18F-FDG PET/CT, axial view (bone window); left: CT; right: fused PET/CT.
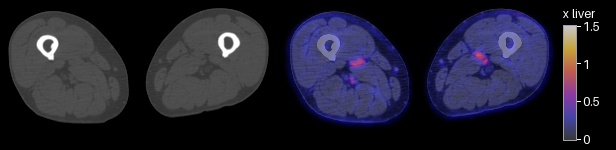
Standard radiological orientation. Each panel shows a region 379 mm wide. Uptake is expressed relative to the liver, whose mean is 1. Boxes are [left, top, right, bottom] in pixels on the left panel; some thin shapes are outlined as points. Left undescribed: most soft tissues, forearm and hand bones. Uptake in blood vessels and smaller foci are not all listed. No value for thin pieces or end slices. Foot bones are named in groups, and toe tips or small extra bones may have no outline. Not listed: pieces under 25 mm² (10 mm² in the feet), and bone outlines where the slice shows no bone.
The slice passes through the thighs.
Left femur [217, 31, 240, 57]: about 0.2 x liver. Right femur [36, 34, 58, 60]: about 0.2 x liver.